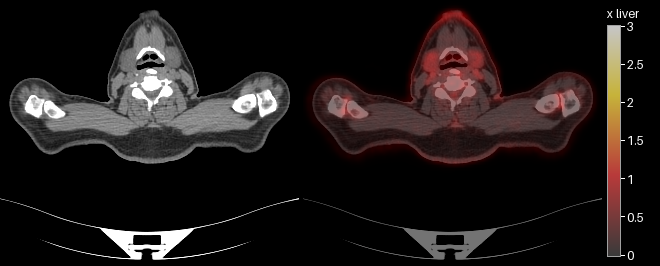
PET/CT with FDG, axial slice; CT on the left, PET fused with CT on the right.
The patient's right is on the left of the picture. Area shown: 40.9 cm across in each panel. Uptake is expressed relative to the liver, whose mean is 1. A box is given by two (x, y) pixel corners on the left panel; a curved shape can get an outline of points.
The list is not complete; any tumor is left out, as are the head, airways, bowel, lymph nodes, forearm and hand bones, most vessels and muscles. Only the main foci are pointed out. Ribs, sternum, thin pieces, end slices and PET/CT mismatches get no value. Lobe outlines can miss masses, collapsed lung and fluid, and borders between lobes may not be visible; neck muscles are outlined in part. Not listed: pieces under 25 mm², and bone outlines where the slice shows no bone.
Middle of the neck.
| Structure | Location | Uptake |
|---|---|---|
| left clavicle | (232, 95)-(256, 111) | mean uptake 0.3 times the liver's |
| right clavicle | (44, 101)-(64, 116) | mean uptake 0.4 times the liver's |
| left scapula | (257, 90)-(276, 116) | mean uptake 0.2 times the liver's |
| right scapula | (25, 96)-(44, 117) | mean uptake 0.2 times the liver's |
| cervical vertebrae (parts of two levels) | (148, 70)-(155, 72) and (141, 77)-(172, 102) and (131, 82)-(137, 86) and (132, 93)-(145, 98) and (149, 101)-(151, 109) | mean uptake 0.5 times the liver's |